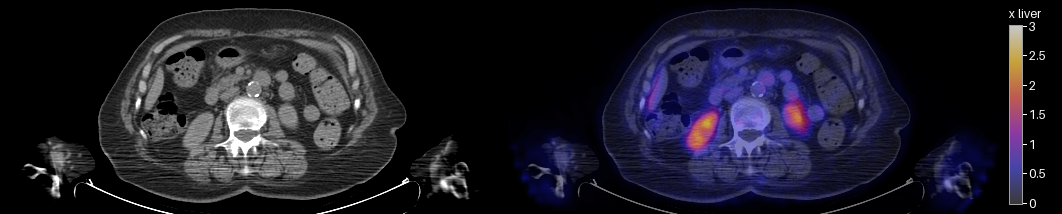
PET/CT with FDG, axial view; left: CT; right: fused PET/CT.
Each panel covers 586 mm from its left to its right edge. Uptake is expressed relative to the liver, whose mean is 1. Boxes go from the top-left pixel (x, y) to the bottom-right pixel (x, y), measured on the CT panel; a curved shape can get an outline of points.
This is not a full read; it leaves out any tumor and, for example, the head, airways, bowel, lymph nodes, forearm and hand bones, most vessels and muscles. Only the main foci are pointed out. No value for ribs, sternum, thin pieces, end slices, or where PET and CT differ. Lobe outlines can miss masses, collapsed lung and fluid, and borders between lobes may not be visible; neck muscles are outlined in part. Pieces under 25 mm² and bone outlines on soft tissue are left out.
Abdominal level.
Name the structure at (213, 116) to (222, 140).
Right psoas.
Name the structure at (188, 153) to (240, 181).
Right deep back muscles, mean uptake 0.3 times the liver's.
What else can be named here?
Right kidney: (183, 112) to (213, 147); mean uptake 2.0 times the liver's
Left deep back muscles: (252, 147) to (303, 179); mean uptake 0.3 times the liver's
Stomach: (215, 47) to (246, 66); mean uptake 0.4 times the liver's
Left rib: (355, 99) to (359, 107)
Vertebra: (215, 99) to (268, 156); mean uptake 0.7 times the liver's
Right rib: (136, 98) to (139, 108)
Left kidney: (278, 104) to (296, 127); mean uptake 1.7 times the liver's
Aorta: (246, 81) to (261, 95)
Pancreas: (217, 75) to (240, 89)
Liver: (145, 68) to (163, 110)
Left psoas: (268, 111) to (281, 137)
Inferior vena cava: (221, 86) to (237, 98)
On PET there is increased uptake at (291, 114) to (295, 119), in or next to the left kidney (peak uptake 2.2 times the liver's mean). On PET there is increased uptake at (191, 132) to (197, 141) and (197, 118) to (207, 127), in or next to the right kidney (brightest of these: peak uptake 2.6 times the liver's mean).